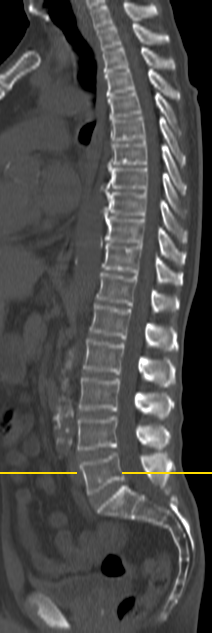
Sagittal CT along the spine; the yellow line, broken over the vertebra, marks the level of the next picture.
Level: L5.
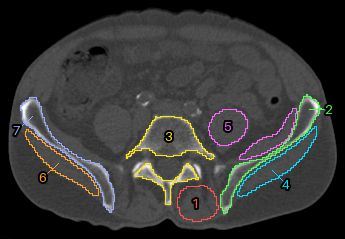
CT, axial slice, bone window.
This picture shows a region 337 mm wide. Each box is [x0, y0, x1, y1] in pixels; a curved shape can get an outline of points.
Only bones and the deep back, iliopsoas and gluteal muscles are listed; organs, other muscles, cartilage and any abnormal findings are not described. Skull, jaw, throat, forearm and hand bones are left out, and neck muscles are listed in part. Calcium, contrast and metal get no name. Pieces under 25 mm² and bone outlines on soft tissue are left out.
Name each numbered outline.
1: left deep back muscles
2: left ilium
3: L5 vertebra
4: left gluteus medius
5: left psoas and iliacus
6: right gluteus medius
7: right ilium
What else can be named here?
Sacrum: [214, 165, 225, 173] and [115, 165, 124, 173]
Right deep back muscles: [119, 179, 161, 219]
Right psoas: [94, 106, 131, 145]
Right iliacus: outline 51,123 63,133 79,140 96,154 96,158 72,152 54,135 49,125